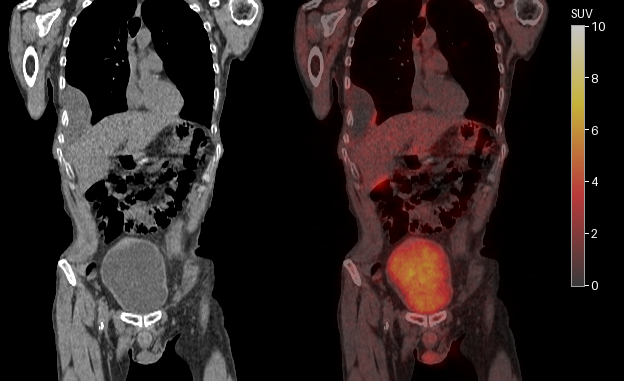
18F-FDG PET/CT, coronal slice; left: CT; right: fused PET/CT.
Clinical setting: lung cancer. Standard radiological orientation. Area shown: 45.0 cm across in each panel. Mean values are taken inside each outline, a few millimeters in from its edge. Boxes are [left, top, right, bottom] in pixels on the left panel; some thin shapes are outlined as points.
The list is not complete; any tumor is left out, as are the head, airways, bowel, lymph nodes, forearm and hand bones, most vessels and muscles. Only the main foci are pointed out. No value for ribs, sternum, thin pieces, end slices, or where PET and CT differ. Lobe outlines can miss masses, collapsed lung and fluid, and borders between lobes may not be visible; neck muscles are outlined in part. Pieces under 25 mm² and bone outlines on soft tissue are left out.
The plane lies in the middle of the trunk.
Anatomy and uptake:
- Urinary bladder: [104, 236, 165, 312]; peak SUV 6.2 in this picture
- Gallbladder: [110, 163, 114, 168]
- Liver: [68, 113, 176, 192]; SUVmean about 1.5
- Left lower lobe: [180, 114, 209, 127]
- Right lower lobe: [93, 116, 100, 123]
- Right middle lobe: [71, 75, 128, 117]; SUVmean about 0.3
- Left upper lobe: [141, 0, 214, 115]; SUVmean about 0.2
- Right upper lobe: [65, 0, 136, 83]; SUVmean about 0.3
- Pancreas: [151, 158, 156, 160]
- Stomach: [168, 120, 193, 153] and [137, 156, 144, 162]; SUVmean about 1.5
- Myocardium: outline 157,81 169,81 178,86 185,101 181,112 175,115 168,115 167,113 149,110 145,104 145,94 155,107 163,111 176,111 182,102 173,87 163,85; SUVmean about 0.8
- Right atrium: [123, 79, 143, 108]; SUVmean about 0.8
- Left ventricle: [145, 81, 181, 110]; SUVmean about 0.9
- Aorta: [138, 64, 153, 89] and [137, 30, 150, 50]; SUVmean about 1.1
- Right external iliac or femoral artery: [98, 298, 101, 329]
- Right external iliac artery: [99, 285, 104, 292]
- Right external iliac or femoral vein: [102, 302, 108, 324]
- Pulmonary artery: [142, 53, 162, 70]; SUVmean about 1.1
- Right gluteus minimus: [63, 276, 68, 296]
- Right iliopsoas: [77, 282, 96, 326]; SUVmean about 0.9
- Left pubic bone: [144, 310, 161, 327]; SUVmean about 1.8
- Right pubic bone: [121, 312, 141, 326]; SUVmean about 1.8
- Right ilium: [59, 259, 75, 284]; SUVmean about 1.3
- Left humerus: [229, 0, 257, 25]; SUVmean about 0.4
- Right humerus: [23, 47, 37, 87]; SUVmean about 0.7
- Left scapula: [210, 0, 218, 7]
- Right scapula: [35, 9, 59, 37] and [18, 0, 34, 8]; SUVmean about 0.6
- Right ribs: [83, 0, 90, 7] and [69, 17, 75, 25] and [63, 38, 68, 46] and [60, 56, 65, 65] and [60, 77, 63, 87] and [62, 111, 67, 125] and [59, 135, 62, 142] and [57, 148, 61, 157]
- Left ribs: [190, 4, 198, 10] and [203, 23, 209, 31] and [210, 45, 214, 52] and [212, 64, 217, 72] and [213, 88, 217, 108] and [212, 126, 215, 132] and [215, 145, 219, 159]
On PET there is increased uptake at [105, 244, 157, 311], in or next to the urinary bladder (peak SUV 6.3 in this picture).
There is a focus of increased uptake in the chest, right of the midline, next to the right lower lobe and the right middle lobe (peak SUV 2.8 in this picture), at [88, 116, 90, 119].
There is increased uptake at [93, 182, 95, 185] (peak SUV 4.1 in this picture).